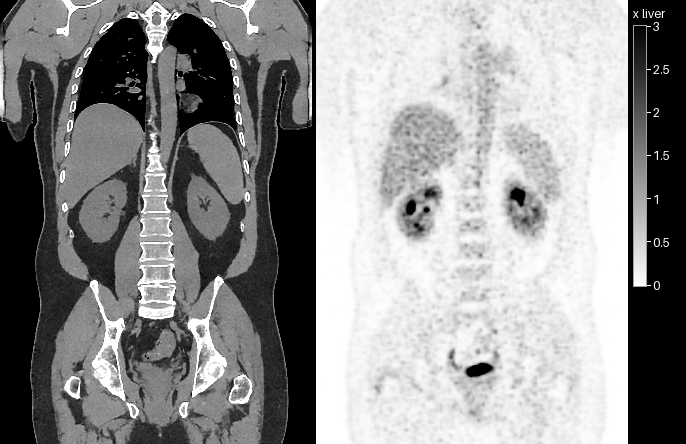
18F-FDG PET/CT, coronal reformat; CT on the left, PET in inverted gray scale on the right.
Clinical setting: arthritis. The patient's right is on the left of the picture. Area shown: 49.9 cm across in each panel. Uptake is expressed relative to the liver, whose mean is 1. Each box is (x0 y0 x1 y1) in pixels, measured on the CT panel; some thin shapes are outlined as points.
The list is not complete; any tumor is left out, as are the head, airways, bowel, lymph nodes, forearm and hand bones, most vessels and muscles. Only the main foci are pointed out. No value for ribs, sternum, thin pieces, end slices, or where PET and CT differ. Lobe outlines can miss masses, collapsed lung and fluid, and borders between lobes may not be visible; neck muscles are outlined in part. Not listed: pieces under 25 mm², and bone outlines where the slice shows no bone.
The plane lies in the middle of the trunk.
Structures:
Right adrenal gland: (128 155 135 165)
Left kidney: (187 175 229 238); mean uptake 1.5 times the liver's
Right kidney: (79 178 125 240); mean uptake 1.7 times the liver's
Liver: (65 103 142 205); mean uptake on this slice 1.0 times the whole liver's mean
Left lower lobe: (178 80 235 133) and (177 95 178 100); mean uptake 0.2 times the liver's
Right lower lobe: (74 56 146 128); mean uptake 0.2 times the liver's
Left upper lobe: (168 13 232 103); mean uptake 0.2 times the liver's
Right upper lobe: (83 18 146 74); mean uptake 0.2 times the liver's
Spleen: (187 123 242 203); mean uptake 0.7 times the liver's
Aorta: (158 45 176 160); mean uptake 0.8 times the liver's
Pulmonary artery: (177 56 187 65); mean uptake 0.8 times the liver's
Left deep back muscles: (160 0 174 8)
Right deep back muscles: (135 0 150 8)
Left gluteus maximus: (230 400 259 443) and (255 351 260 373); mean uptake 0.2 times the liver's
Right gluteus maximus: (55 396 84 443) and (55 348 64 365); mean uptake 0.2 times the liver's
Left gluteus medius: (214 286 257 373); mean uptake 0.3 times the liver's
Right gluteus medius: (60 288 96 377); mean uptake 0.2 times the liver's
Left gluteus minimus: outline 212,325 221,343 234,358 237,366 236,370 230,369 228,360 216,347 211,337; mean uptake 0.4 times the liver's
Right gluteus minimus: outline 99,326 102,326 103,329 102,342 93,356 87,372 82,373 83,363 93,347
Left psoas: (171 214 209 314); mean uptake 0.2 times the liver's
Right iliopsoas: (100 219 140 317); mean uptake 0.2 times the liver's
Left ilium, acetabulum and ischium: (190 275 225 397); mean uptake 0.4 times the liver's
Left inferior pubic (ischiopubic) ramus and ischium: (179 401 188 417)
Right ilium, acetabulum and ischium: outline 93,279 96,280 98,293 108,317 110,319 120,318 121,329 116,344 118,373 120,374 123,397 128,403 134,404 137,408 137,414 134,417 130,415 126,401 110,392 93,372 91,361 101,348 105,337 105,321 90,285 90,281; mean uptake 0.3 times the liver's
Sacrum: (138 305 173 318); mean uptake 0.4 times the liver's
Left femur: (229 374 251 402) and (210 364 223 377); mean uptake 0.1 times the liver's
Right femur: (65 375 78 397) and (93 368 102 378); mean uptake 0.1 times the liver's
Left scapula: outline 220,0 228,1 230,4 242,4 245,0 254,0 254,3 249,8 248,18 250,23 256,24 256,32 249,34 247,32 247,18 242,9; mean uptake 0.3 times the liver's
Right scapula: outline 63,0 71,0 74,4 78,4 79,5 80,4 81,5 82,4 90,4 92,3 94,0 99,0 97,0 95,3 91,3 90,4 87,4 86,5 81,5 80,7 77,7 74,10 72,10 71,11 71,13 69,15 69,18 68,19 68,30 67,31 67,34 66,35 62,33 57,33 57,31 56,30 58,26 64,26 67,22 67,16 68,15 68,9 66,7 66,5 65,3 63,2
Vertebrae (parts of 12 levels): (146 0 167 12) and outline 136,10 143,14 151,14 150,22 155,25 161,22 161,14 167,14 171,11 165,19 165,25 167,26 165,32 162,29 146,30 147,20 and (147 33 164 48) and (147 48 160 59) and (149 140 158 150) and (146 154 163 169) and (143 173 165 190) and (141 194 169 212) and (140 218 172 234) and (140 240 173 259) and (138 263 174 283) and (138 284 174 303); mean uptake 0.6 times the liver's
Right ribs: (127 13 137 18) and (99 23 112 32) and (83 48 91 57) and (75 68 81 77) and (72 84 76 93) and (70 100 75 112) and (68 120 72 130) and (65 143 68 155) and (60 171 64 182) and (62 203 67 212) and (69 230 73 237)
Left ribs: (171 13 178 19) and (202 18 215 27) and (222 41 229 49) and (230 59 235 68) and (233 76 237 87) and (235 94 239 103) and (236 111 241 124) and (239 133 243 145) and (244 160 248 173) and (246 193 248 200) and (240 224 243 230)
Increased uptake in or close to the left kidney lies at (193 188 208 205), (206 218 210 222) and (216 209 221 217); brightest of these: peak above 3 times the liver's mean, the top of the scale. On PET there is increased uptake at (87 199 98 215), (97 223 107 232) and (108 189 120 197), in or next to the right kidney (highest among them: peak above 3 times the liver's mean, the top of the scale).
There is also increased uptake at (150 363 176 375) (peak above 3 times the liver's mean, the top of the scale).